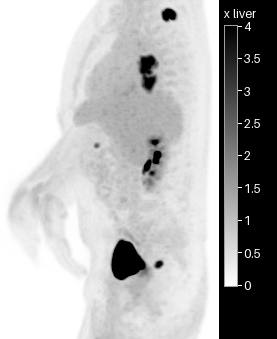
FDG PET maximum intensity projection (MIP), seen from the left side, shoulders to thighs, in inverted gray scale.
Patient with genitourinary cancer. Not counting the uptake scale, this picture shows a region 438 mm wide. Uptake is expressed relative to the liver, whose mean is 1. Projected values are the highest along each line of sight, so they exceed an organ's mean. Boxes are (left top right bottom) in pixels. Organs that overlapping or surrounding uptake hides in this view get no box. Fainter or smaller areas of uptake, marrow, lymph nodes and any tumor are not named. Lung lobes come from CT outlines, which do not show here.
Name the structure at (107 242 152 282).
Urinary bladder, peak above 4 times the liver's mean, the top of the scale.
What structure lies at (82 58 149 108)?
Heart, peak uptake 1.6 times the liver's mean.
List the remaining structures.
Liver: (69 76 183 176); projected value about 1.2 x the liver's mean
Kidney region: (137 128 169 197); peak above 4 times the liver's mean, the top of the scale
A focus of increased uptake lies at the level of the lower neck or upper chest, at (163 7 177 21); peak above 4 times the liver's mean, the top of the scale. There is a focus of increased uptake at the level of the chest (peak above 4 times the liver's mean, the top of the scale), at (137 53 157 70). There is a focus of increased uptake at the level of the chest (peak above 4 times the liver's mean, the top of the scale), at (139 73 157 95). Focal uptake at the level of the pelvis, at (153 260 162 269): peak above 4 times the liver's mean, the top of the scale.
There is also increased uptake at (116 239 132 244) on this projection (peak above 4 times the liver's mean, the top of the scale).